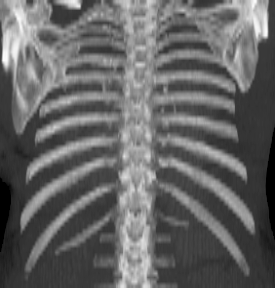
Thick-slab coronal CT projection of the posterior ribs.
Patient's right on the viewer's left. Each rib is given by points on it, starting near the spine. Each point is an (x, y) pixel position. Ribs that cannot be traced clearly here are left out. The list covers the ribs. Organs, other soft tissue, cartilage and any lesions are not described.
Right 1st rib: (109, 11) (89, 13)
Right 2nd rib: (110, 20) (68, 28)
Right 3rd rib: (110, 29)
Right 4th rib: (111, 41) (91, 41)
Right 5th rib: (111, 60) (90, 60) (69, 65)
Right 6th rib: (110, 75) (89, 76) (68, 81)
Right 7th rib: (108, 95) (87, 97) (66, 102)
Right 8th rib: (107, 118) (86, 118) (66, 124)
Right 9th rib: (107, 139) (86, 144) (66, 151)
Right 10th rib: (107, 160) (86, 169) (65, 180)
Right 11th rib: (107, 187) (86, 200) (64, 215)
Right 12th rib: (105, 217) (85, 234) (64, 245)
Left 1st rib: (167, 7) (187, 6)
Left 3rd rib: (188, 20)
Left 4th rib: (169, 39) (190, 35)
Left 5th rib: (170, 56) (191, 53) (211, 58)
Left 6th rib: (168, 76) (189, 76) (209, 79)
Left 7th rib: (166, 97) (187, 97) (208, 100)
Left 8th rib: (166, 119) (186, 118) (207, 125)
Left 9th rib: (166, 139) (186, 144) (207, 154)
Left 10th rib: (166, 160) (186, 169) (207, 180)
Left 11th rib: (165, 184) (185, 200) (206, 217)
Left 12th rib: (164, 218) (185, 223)